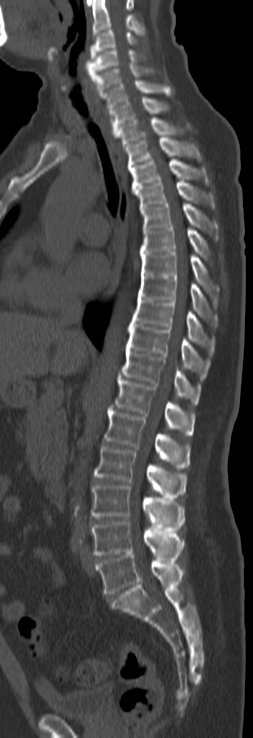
CT, side view through the middle of the spine, bone window.
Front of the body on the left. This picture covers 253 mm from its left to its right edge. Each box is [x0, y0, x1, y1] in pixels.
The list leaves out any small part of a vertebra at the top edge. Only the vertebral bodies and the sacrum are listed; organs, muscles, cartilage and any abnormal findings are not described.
C2: [92, 0, 110, 32] (cut by the top edge). The C3 vertebra is at [97, 32, 115, 49]. C4 at [86, 51, 116, 71]. C5: [95, 70, 119, 88]. The C6 vertebra is at [106, 87, 125, 104]. The C7 vertebra is at [114, 105, 133, 122]. T1: [117, 123, 141, 141]. T2: [127, 143, 147, 162]. The T3 vertebra is at [132, 164, 155, 184]. T4 at [137, 185, 164, 205]. The T5 vertebra is at [142, 207, 171, 227]. T6: [145, 229, 175, 251]. The T7 vertebra is at [142, 255, 175, 275]. T8 at [140, 276, 177, 299]. T9: [136, 300, 174, 326]. T10: [128, 325, 169, 353]. T11 at [123, 354, 163, 383]. The T12 vertebra is at [116, 381, 154, 410]. L1 at [105, 412, 144, 445]. L2: [95, 448, 135, 479]. The L3 vertebra is at [92, 486, 128, 515]. L4: [93, 522, 131, 554]. L5 at [100, 554, 138, 593]. Sacrum and coccyx: [111, 582, 200, 707].